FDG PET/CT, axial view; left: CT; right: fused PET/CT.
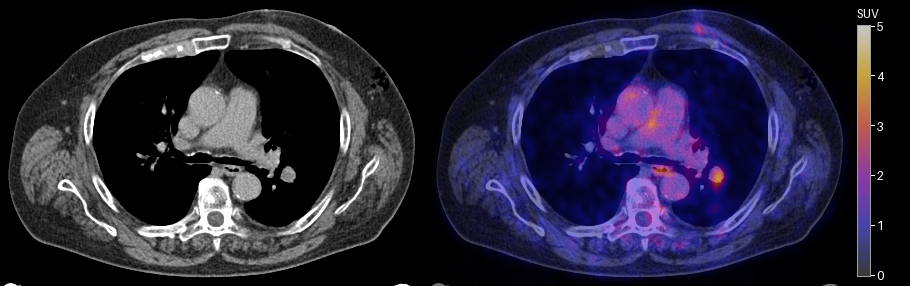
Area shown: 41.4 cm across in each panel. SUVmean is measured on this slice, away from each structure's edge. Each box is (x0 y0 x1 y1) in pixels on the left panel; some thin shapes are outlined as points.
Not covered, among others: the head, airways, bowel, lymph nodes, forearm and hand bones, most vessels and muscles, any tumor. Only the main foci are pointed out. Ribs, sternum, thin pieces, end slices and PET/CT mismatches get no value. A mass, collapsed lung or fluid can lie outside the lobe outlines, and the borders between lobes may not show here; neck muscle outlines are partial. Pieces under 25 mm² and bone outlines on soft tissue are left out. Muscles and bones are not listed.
Chest.
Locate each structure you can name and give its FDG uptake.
[{"structure": "left lower lobe", "location": "(245 155 335 225)", "uptake": "SUVmean 0.7"}, {"structure": "right lower lobe", "location": "outline 202,166 209,167 209,172 196,184 183,217 166,225 141,218 172,201"}, {"structure": "left upper lobe", "location": "(225 50 338 158)", "uptake": "SUVmean 0.5"}, {"structure": "right upper lobe", "location": "(93 52 218 217)", "uptake": "SUVmean 0.5"}, {"structure": "aorta", "location": "(190 87 226 123) and (233 172 261 200)", "uptake": "SUVmean 1.8"}, {"structure": "pulmonary artery", "location": "outline 234,89 244,89 255,96 249,138 265,155 278,153 280,161 273,168 264,161 245,160 230,145 205,146 199,143 202,136 227,114 230,93", "uptake": "SUVmean 1.8"}]